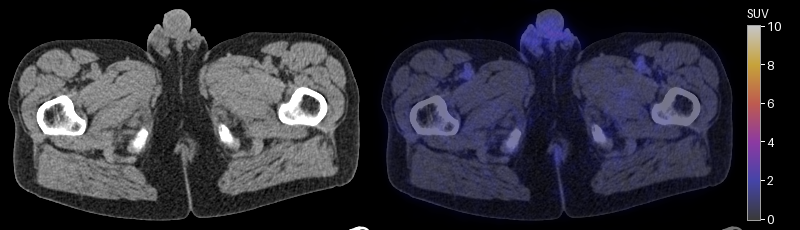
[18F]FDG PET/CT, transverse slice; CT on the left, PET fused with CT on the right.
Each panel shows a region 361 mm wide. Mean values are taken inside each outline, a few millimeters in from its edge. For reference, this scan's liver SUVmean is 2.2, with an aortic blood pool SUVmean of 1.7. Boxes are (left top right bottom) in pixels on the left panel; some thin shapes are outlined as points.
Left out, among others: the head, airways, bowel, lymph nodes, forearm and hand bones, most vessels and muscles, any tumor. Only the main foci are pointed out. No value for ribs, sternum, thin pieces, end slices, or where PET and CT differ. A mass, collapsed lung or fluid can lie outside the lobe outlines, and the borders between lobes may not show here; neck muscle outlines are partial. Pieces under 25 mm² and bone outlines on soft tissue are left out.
Pelvis.
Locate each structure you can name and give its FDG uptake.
Structures:
Left gluteus maximus: (223 139 331 193); SUVmean 0.5
Right gluteus maximus: (37 148 151 198); SUVmean 0.5
Left ischium: (219 124 233 143)
Right ischium: (132 128 147 149)
Left femur: (279 87 327 126); SUVmean 0.6
Right femur: (36 95 85 135); SUVmean 0.6